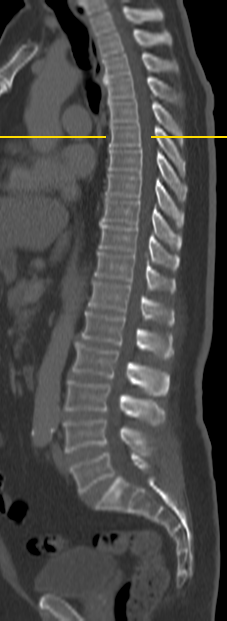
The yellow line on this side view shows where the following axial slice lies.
The slice is at T6.
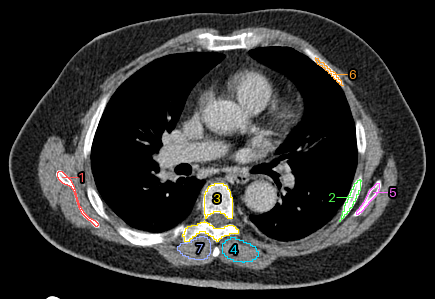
CT, axial slice, soft-tissue window.
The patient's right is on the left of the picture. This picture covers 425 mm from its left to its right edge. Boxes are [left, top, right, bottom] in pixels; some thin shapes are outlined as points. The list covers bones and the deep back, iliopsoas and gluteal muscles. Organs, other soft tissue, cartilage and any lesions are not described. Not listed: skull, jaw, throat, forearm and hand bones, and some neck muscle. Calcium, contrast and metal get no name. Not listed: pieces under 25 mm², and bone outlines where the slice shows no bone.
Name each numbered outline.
1: right scapula
2: left 6th rib
3: T6 vertebra
4: left deep back muscles
5: left scapula
6: left 4th rib
7: right deep back muscles
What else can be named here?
Part of T5: [213, 246, 218, 255]
Left 5th rib: [356, 122, 364, 153]
Right 4th rib: outline 103,103 101,116 93,132 90,150 85,156 83,149 85,148 88,131 97,109
Right 5th rib: [88, 191, 107, 218]
Right 6th rib: [120, 229, 162, 244] and [174, 228, 183, 236]
Sternum: [209, 34, 246, 49]